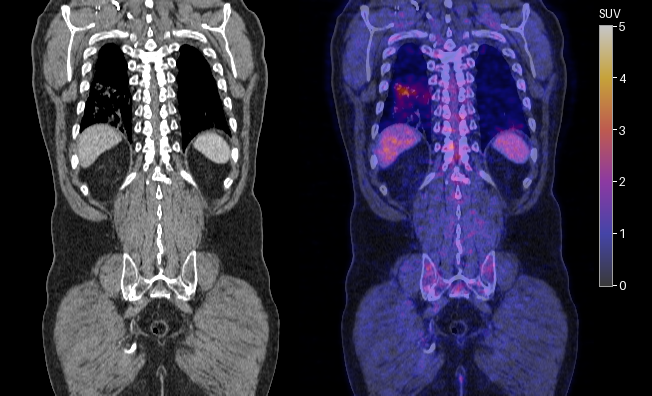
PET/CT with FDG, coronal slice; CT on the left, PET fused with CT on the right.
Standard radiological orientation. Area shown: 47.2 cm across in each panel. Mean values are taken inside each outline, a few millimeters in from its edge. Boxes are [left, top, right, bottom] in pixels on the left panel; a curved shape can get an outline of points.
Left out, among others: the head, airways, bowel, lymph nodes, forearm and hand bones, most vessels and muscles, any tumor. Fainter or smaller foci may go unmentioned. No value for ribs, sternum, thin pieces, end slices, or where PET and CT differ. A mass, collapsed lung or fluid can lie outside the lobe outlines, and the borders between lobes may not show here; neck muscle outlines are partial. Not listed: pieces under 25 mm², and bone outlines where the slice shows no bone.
The plane lies in the back part of the trunk.
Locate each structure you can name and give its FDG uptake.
Outlined structures:
Liver: [78, 126, 120, 168]; SUVmean about 2.0
Left lower lobe: [177, 47, 229, 149]; SUVmean about 0.7
Right lower lobe: outline 121,54 126,64 126,87 122,82 93,83 92,87 96,100 95,98 93,101 91,113 93,116 97,113 101,113 101,115 97,123 87,125 81,130 90,86 95,78 93,74 95,64 111,60 and [101, 99, 130, 142]; SUVmean about 0.7
Right upper lobe: [98, 45, 120, 61]
Spleen: [194, 133, 228, 164]; SUVmean about 1.9
Left deep back muscles: [162, 173, 200, 277] and [152, 6, 172, 46]; SUVmean about 0.9
Right deep back muscles: [115, 173, 156, 277] and [126, 4, 146, 46]; SUVmean about 0.9
Left gluteus maximus: [178, 276, 264, 395]; SUVmean about 0.6
Right gluteus maximus: [57, 282, 140, 395]; SUVmean about 0.7
Left gluteus medius: [198, 253, 219, 284]; SUVmean about 0.8
Right gluteus medius: [97, 253, 120, 286]; SUVmean about 0.9
Left ilium: [181, 250, 196, 292]; SUVmean about 1.5
Right ilium: [120, 253, 136, 297]; SUVmean about 1.6
Right ischium: [127, 347, 132, 352]
Sacrum: outline 159,268 161,268 161,275 168,280 174,280 179,276 180,281 188,287 190,293 188,299 177,297 175,291 163,279 155,279 151,282 138,299 129,299 131,287 134,283 139,278 151,280 158,275 and [150, 287, 168, 297]; SUVmean about 1.3
Left scapula: outline 225,4 229,4 229,16 224,24 224,37 234,64 235,76 222,34 215,29 205,29 203,27 203,23 213,28 219,27 224,20
Right scapula: outline 62,6 67,6 69,9 69,22 76,28 83,28 90,23 94,23 92,27 75,31 72,36 69,49 69,80 67,76 67,56 71,34 62,16; SUVmean about 0.9
Vertebrae (parts of 17 levels): [145, 0, 152, 7] and [147, 15, 150, 22] and [147, 28, 151, 37] and [164, 32, 168, 37] and [131, 34, 135, 40] and [145, 39, 155, 50] and [131, 45, 169, 63] and [135, 64, 149, 78] and [154, 64, 167, 74] and [157, 73, 165, 85] and [139, 75, 149, 87] and [159, 88, 165, 100] and [143, 90, 149, 102] and [144, 105, 150, 119] and [159, 105, 166, 117] and [159, 120, 169, 136] and [142, 122, 151, 138] and [142, 139, 154, 162] and [159, 139, 170, 162] and [166, 161, 172, 170] and [143, 163, 147, 170] and [152, 167, 166, 181] and [167, 178, 170, 183] and [156, 186, 160, 198] and [157, 206, 160, 217] and [157, 225, 160, 237] and [157, 238, 163, 252] and [157, 253, 160, 262]; SUVmean about 1.6
Right ribs: [89, 30, 126, 44] and [122, 45, 132, 55] and [84, 49, 96, 59] and [128, 60, 135, 70] and [82, 64, 90, 76] and [129, 75, 137, 83] and [81, 81, 88, 93] and [134, 90, 140, 100] and [77, 101, 83, 113] and [136, 105, 142, 115] and [134, 122, 140, 130] and [72, 124, 79, 138] and [136, 143, 140, 151] and [71, 156, 77, 168] and [121, 173, 134, 187] and [81, 184, 86, 194]
Left ribs: [177, 30, 205, 42] and [169, 43, 179, 52] and [203, 49, 214, 57] and [167, 58, 174, 67] and [213, 64, 222, 74] and [167, 73, 173, 82] and [218, 81, 224, 89] and [167, 86, 174, 97] and [224, 98, 230, 110] and [168, 103, 174, 113] and [229, 118, 235, 130] and [170, 120, 176, 128] and [172, 143, 179, 151] and [232, 148, 237, 162] and [181, 171, 195, 185] and [224, 176, 231, 187]
A focus of increased uptake lies in the chest, right of the midline, at [99, 86, 108, 93]; peak SUV 3.2 in this picture.